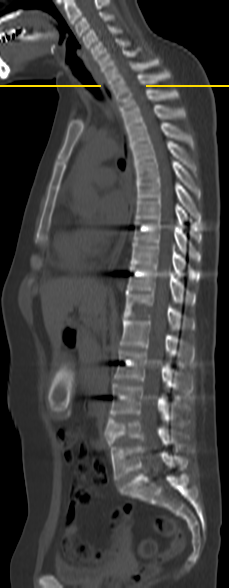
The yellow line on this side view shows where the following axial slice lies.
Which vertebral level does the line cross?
The line runs through the body of T1.
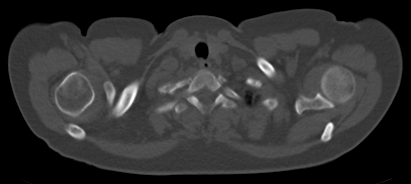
CT, axial slice, bone window.
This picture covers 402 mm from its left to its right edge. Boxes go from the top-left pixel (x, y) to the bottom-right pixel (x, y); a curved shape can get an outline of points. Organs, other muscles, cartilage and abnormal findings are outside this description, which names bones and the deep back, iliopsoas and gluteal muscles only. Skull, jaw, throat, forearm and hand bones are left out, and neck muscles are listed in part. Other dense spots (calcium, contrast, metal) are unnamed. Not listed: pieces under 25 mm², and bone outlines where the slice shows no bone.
The T1 vertebra is at outline (203, 72) (210, 72) (219, 84) (215, 91) (203, 86) (188, 95) (204, 105) (204, 114) (180, 94) (192, 79) and (209, 102) to (218, 109). Part of T2 at (216, 95) to (236, 107) and (176, 102) to (185, 112). Left 1st rib: (246, 78) to (261, 87). Left 2nd rib: (262, 99) to (276, 109) and (224, 87) to (240, 99). The right 1st rib is at (159, 80) to (186, 92). Right 2nd rib at (159, 101) to (176, 111). Left clavicle: (256, 57) to (274, 77). Right clavicle at (107, 80) to (138, 117). The left humerus is at (320, 66) to (355, 103). The right humerus is at (55, 71) to (95, 117). The left scapula is at (296, 90) to (336, 113) and (321, 122) to (334, 141). Right scapula at (101, 83) to (115, 112) and (65, 123) to (85, 139). Left deep back muscles: (211, 108) to (238, 134). The right deep back muscles are at (176, 108) to (201, 132).